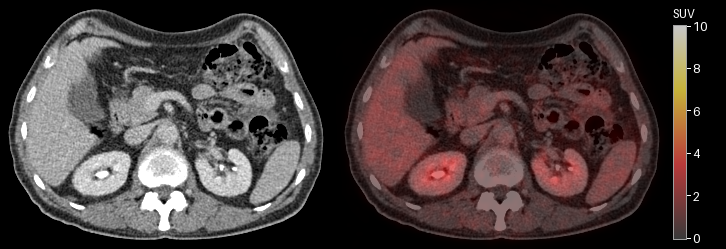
PET/CT with FDG, axial slice; CT on the left, PET fused with CT on the right.
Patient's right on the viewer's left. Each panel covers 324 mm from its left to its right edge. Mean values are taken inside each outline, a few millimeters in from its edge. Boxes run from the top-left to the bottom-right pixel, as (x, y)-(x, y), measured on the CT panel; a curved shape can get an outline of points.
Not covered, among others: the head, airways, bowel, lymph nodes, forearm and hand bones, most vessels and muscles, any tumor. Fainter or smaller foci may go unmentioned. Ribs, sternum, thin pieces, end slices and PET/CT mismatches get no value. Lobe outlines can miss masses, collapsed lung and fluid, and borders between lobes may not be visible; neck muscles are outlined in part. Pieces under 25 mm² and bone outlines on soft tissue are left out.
The slice passes through the abdomen.
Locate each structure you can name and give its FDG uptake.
Structures:
Gallbladder: (67, 75)-(102, 122); SUVmean 0.5
Left kidney: (195, 149)-(251, 196); SUVmean 2.0
Right kidney: (72, 151)-(129, 194); SUVmean 2.2
Liver: (27, 37)-(117, 185); SUVmean 1.6
Pancreas: (123, 86)-(154, 124); SUVmean 1.1
Spleen: (250, 140)-(300, 204); SUVmean 1.4
Aorta: (156, 122)-(178, 144); SUVmean 1.0
Inferior vena cava: (124, 125)-(149, 144); SUVmean 0.9
Portal and splenic vein: (146, 91)-(183, 110)
Left deep back muscles: (172, 200)-(243, 230); SUVmean 0.7
Right deep back muscles: (89, 203)-(157, 230); SUVmean 0.9
Left psoas: (189, 172)-(194, 185)
Right psoas: (132, 175)-(138, 190)
Vertebrae (parts of two levels): (139, 168)-(185, 185) and (172, 191)-(186, 208) and (141, 192)-(155, 208) and (149, 197)-(180, 230)
Right ribs: (46, 57)-(51, 67) and (27, 86)-(35, 101) and (21, 122)-(26, 138) and (35, 174)-(43, 188) and (70, 203)-(83, 208)
Left ribs: (295, 92)-(302, 107) and (306, 125)-(309, 139) and (296, 169)-(305, 182) and (255, 203)-(269, 210)